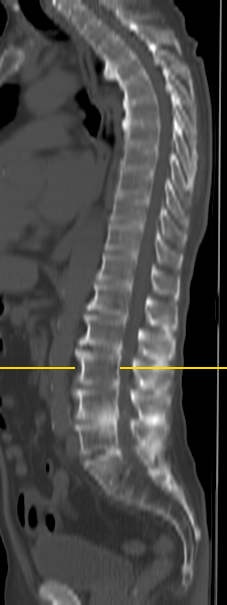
Sagittal CT along the spine; the yellow line, broken over the vertebra, marks the level of the next picture.
The line crosses the L3 vertebral body.
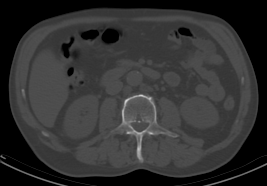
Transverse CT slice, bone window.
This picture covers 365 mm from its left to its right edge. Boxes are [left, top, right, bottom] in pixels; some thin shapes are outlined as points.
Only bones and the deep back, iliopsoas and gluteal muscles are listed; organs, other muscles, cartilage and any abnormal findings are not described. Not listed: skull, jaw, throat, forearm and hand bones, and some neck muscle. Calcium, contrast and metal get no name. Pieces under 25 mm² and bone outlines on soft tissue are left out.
| Structure | Location |
|---|---|
| L3 vertebra | outline 139,94 152,99 156,123 177,135 145,132 140,142 142,161 137,156 137,139 133,133 111,133 122,122 124,101 |
| right 12th rib | [42, 132, 47, 135] |
| left deep back muscles | [145, 137, 199, 165] |
| right deep back muscles | [79, 138, 134, 166] |
| left psoas | [159, 98, 179, 128] |
| right psoas | [99, 99, 115, 129] |